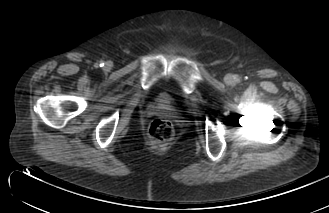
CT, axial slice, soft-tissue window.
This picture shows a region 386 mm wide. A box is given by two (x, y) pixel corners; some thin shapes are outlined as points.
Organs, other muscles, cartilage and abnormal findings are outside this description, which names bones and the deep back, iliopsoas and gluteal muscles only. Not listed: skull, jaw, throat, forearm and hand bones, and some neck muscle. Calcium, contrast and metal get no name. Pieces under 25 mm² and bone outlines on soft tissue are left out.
Pelvic level.
The left pubic bone is at (168, 58)-(199, 92). The left hip bone is at (205, 120)-(225, 160). The right pubic bone is at (141, 55)-(166, 89). Right ischium at (96, 112)-(118, 147). The left femur is at (239, 110)-(284, 143). The right femur is at (34, 95)-(86, 127). The left gluteus maximus is at (175, 144)-(294, 184). The right gluteus maximus is at (35, 131)-(126, 175). Right iliopsoas at (77, 76)-(88, 91).